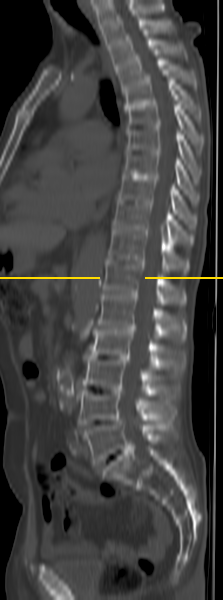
Sagittal CT along the spine; the yellow line, broken over the vertebra, marks the level of the next picture.
The line crosses the T12 vertebral body.
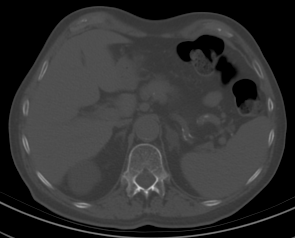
Transverse CT slice, bone window.
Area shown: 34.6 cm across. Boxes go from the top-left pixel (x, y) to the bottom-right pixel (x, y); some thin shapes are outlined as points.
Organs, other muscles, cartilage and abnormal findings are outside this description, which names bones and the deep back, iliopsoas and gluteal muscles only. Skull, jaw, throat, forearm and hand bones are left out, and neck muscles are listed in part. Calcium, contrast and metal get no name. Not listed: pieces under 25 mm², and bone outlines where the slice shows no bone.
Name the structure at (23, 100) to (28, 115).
Right rib 8.
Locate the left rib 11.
At (203, 200) to (221, 205).
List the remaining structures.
Right rib 11: (73, 202) to (89, 207)
Left rib 8: (268, 98) to (272, 110)
Right paraspinal muscles: (96, 195) to (142, 216)
Left paraspinal muscles: (152, 194) to (199, 216)
Right rib 9: (22, 136) to (29, 152)
Right rib 7: (39, 62) to (47, 79)
Left rib 9: (268, 130) to (273, 144)
Right rib 10: (37, 172) to (51, 187)
Left rib 10: (247, 168) to (261, 183)
T12: (125, 144) to (164, 197)
Left rib 7: (253, 61) to (262, 77)